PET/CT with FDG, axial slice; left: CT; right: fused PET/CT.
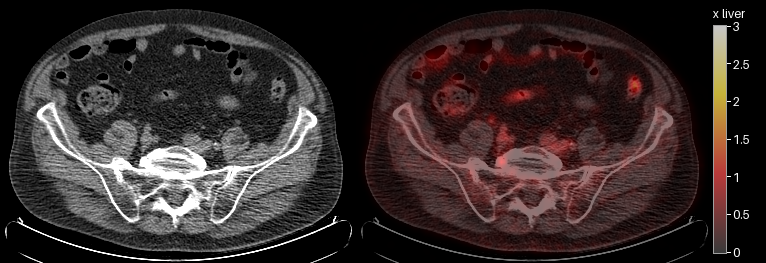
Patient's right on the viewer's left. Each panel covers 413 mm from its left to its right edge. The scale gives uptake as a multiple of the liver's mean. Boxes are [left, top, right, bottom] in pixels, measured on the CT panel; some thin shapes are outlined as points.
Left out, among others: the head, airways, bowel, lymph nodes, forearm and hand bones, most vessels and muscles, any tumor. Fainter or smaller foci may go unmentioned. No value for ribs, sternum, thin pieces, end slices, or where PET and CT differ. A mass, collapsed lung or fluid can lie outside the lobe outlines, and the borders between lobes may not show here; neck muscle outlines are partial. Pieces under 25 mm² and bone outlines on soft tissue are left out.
Pelvic level.
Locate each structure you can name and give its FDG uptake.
[{"structure": "left iliac artery", "location": "[213, 142, 219, 149]"}, {"structure": "right iliac artery", "location": "[144, 124, 150, 132]"}, {"structure": "left iliac vein", "location": "[183, 133, 209, 155]", "uptake": "mean uptake 0.6 times the liver's"}, {"structure": "right iliac vein", "location": "[140, 132, 151, 148]"}, {"structure": "left deep back muscles", "location": "[182, 213, 209, 232]", "uptake": "mean uptake 0.2 times the liver's"}, {"structure": "right deep back muscles", "location": "[140, 212, 169, 232]", "uptake": "mean uptake 0.2 times the liver's"}, {"structure": "left gluteus maximus", "location": "[224, 190, 297, 233]", "uptake": "mean uptake 0.2 times the liver's"}, {"structure": "right gluteus maximus", "location": "[54, 183, 120, 229]", "uptake": "mean uptake 0.2 times the liver's"}, {"structure": "left gluteus medius", "location": "outline 313,135 317,137 319,147 314,166 305,178 253,198 244,198 252,182 268,169 298,154", "uptake": "mean uptake 0.2 times the liver's"}, {"structure": "right gluteus medius", "location": "[34, 137, 102, 192]", "uptake": "mean uptake 0.2 times the liver's"}, {"structure": "left iliopsoas", "location": "[220, 116, 295, 163]", "uptake": "mean uptake 0.2 times the liver's"}, {"structure": "right iliopsoas", "location": "[62, 118, 136, 161]", "uptake": "mean uptake 0.2 times the liver's"}, {"structure": "left ilium", "location": "outline 301,107 312,114 316,122 304,135 299,146 254,174 233,211 223,221 213,222 213,202 228,181 233,168 252,166 276,155 289,140", "uptake": "mean uptake 0.3 times the liver's"}, {"structure": "right ilium", "location": "outline 51,102 69,142 83,156 103,164 109,164 114,158 118,159 117,174 128,195 137,202 135,213 138,218 135,221 127,220 119,212 102,179 91,167 63,150 54,141 37,115 39,110", "uptake": "mean uptake 0.3 times the liver's"}, {"structure": "sacrum", "location": "[118, 159, 231, 226]", "uptake": "mean uptake 0.3 times the liver's"}, {"structure": "vertebra", "location": "[148, 146, 204, 166]"}]